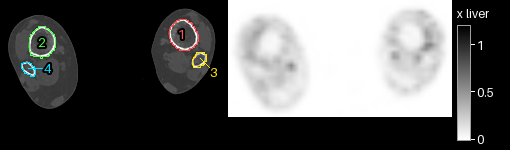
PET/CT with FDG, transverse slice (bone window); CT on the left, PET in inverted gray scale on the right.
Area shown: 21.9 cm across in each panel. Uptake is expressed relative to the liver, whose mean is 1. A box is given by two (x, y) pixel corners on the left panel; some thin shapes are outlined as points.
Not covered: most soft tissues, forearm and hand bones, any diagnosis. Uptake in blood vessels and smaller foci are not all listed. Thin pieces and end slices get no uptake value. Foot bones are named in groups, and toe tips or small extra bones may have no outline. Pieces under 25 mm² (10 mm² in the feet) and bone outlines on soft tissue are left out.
Lower legs.
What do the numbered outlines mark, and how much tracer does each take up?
1: left tibia, mean uptake 0.1 times the liver's
2: right tibia, mean uptake 0.1 times the liver's
3: left fibula
4: right fibula